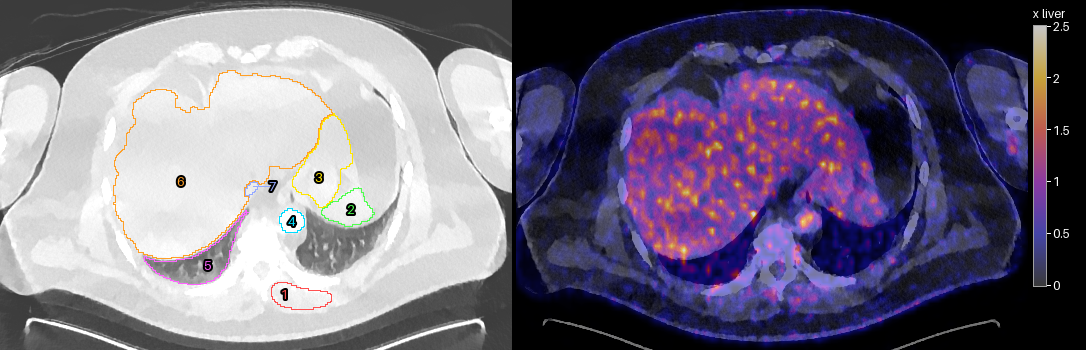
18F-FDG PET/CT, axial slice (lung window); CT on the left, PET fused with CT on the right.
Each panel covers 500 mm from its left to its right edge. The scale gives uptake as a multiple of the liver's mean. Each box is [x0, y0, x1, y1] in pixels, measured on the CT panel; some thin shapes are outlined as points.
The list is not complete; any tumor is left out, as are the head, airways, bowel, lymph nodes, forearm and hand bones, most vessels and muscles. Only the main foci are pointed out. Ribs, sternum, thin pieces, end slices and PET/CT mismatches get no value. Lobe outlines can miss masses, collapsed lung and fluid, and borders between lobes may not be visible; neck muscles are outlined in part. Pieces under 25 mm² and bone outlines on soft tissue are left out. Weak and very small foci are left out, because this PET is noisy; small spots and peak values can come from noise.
Lower chest and upper abdomen.
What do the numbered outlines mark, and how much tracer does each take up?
1: left deep back muscles, mean uptake 0.6 times the liver's
2: spleen, mean uptake 0.8 times the liver's
3: stomach, mean uptake 1.0 times the liver's; within 1 cm of its outline or inside it: peak uptake 2.4 times the liver's mean
4: aorta, mean uptake 1.3 times the liver's
5: right lower lobe, mean uptake 0.6 times the liver's
6: liver, mean uptake on this slice 1.0 times the whole liver's mean
7: inferior vena cava
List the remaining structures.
Left lower lobe: [296, 201, 397, 275]; mean uptake 0.4 times the liver's
Right deep back muscles: [203, 283, 259, 312]; mean uptake 0.5 times the liver's
Left humerus: [491, 106, 511, 129]; mean uptake 0.3 times the liver's
Right humerus: [0, 133, 5, 151]
Sternum: [241, 54, 255, 62]
Vertebrae (parts of two levels): [241, 225, 283, 278] and [249, 278, 274, 292]; mean uptake 0.6 times the liver's
Right ribs: [104, 119, 114, 150] and [101, 179, 110, 202] and [117, 233, 136, 266] and outline 238,257 243,268 226,288 205,294 185,294 184,291 210,285 223,277 235,265
Left ribs: [391, 96, 404, 129] and [403, 162, 411, 185] and [386, 213, 400, 247] and outline 282,254 302,272 318,277 339,278 340,282 327,286 300,284 280,266